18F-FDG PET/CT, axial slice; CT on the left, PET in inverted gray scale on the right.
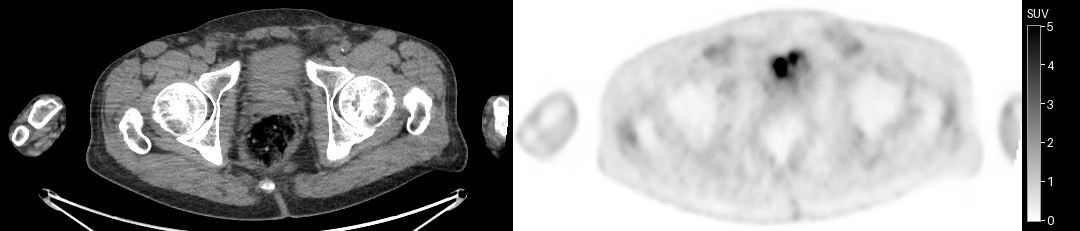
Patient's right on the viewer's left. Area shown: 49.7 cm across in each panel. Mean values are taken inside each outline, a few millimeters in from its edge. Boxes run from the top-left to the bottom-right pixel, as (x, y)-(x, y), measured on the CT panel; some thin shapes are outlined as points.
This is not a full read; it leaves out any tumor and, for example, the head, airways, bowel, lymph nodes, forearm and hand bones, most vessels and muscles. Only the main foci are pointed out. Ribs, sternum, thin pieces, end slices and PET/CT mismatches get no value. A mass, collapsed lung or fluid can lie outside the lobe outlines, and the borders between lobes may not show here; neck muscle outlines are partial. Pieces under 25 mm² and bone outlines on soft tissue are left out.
Pelvic level.
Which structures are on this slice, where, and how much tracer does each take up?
Structures:
- Urinary bladder: (246, 45)-(303, 93); peak over SUV 5, where the scale ends
- Left external iliac or femoral artery: (339, 41)-(350, 51)
- Right external iliac or femoral artery: (190, 45)-(201, 56)
- Left external iliac or femoral vein: (328, 46)-(339, 59)
- Right external iliac or femoral vein: (201, 49)-(214, 63)
- Left gluteus maximus: outline (435, 128) (443, 130) (445, 140) (433, 154) (334, 194) (307, 197) (297, 191) (296, 182) (301, 177) (345, 166); SUVmean about 0.7
- Right gluteus maximus: (113, 147)-(251, 204); SUVmean about 0.7
- Right gluteus medius: (104, 91)-(121, 126); SUVmean about 0.8
- Left iliopsoas: (344, 40)-(386, 70); SUVmean about 0.9
- Right iliopsoas: (157, 52)-(196, 73); SUVmean about 0.8
- Left acetabulum, superior pubic ramus and ischium: outline (308, 60) (322, 66) (343, 67) (353, 74) (352, 80) (336, 92) (334, 107) (340, 116) (373, 129) (371, 135) (354, 143) (346, 155) (334, 160) (326, 153) (329, 142) (326, 95) (307, 75) (305, 62); SUVmean about 1.0
- Right acetabulum, superior pubic ramus and ischium: outline (237, 61) (240, 64) (237, 78) (222, 94) (219, 103) (221, 163) (218, 165) (177, 139) (203, 123) (212, 111) (210, 99) (195, 82) (201, 75) (224, 69); SUVmean about 1.0
- Coccyx or lowest sacrum: (261, 180)-(273, 189)
- Left femur: (339, 75)-(431, 134); SUVmean about 0.4
- Right femur: (151, 82)-(206, 135) and (119, 108)-(150, 153); SUVmean about 0.3
Increased uptake in or close to the urinary bladder lies at (260, 53)-(285, 77); peak over SUV 5, where the scale ends.